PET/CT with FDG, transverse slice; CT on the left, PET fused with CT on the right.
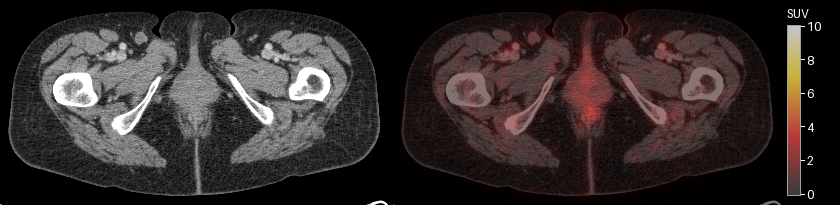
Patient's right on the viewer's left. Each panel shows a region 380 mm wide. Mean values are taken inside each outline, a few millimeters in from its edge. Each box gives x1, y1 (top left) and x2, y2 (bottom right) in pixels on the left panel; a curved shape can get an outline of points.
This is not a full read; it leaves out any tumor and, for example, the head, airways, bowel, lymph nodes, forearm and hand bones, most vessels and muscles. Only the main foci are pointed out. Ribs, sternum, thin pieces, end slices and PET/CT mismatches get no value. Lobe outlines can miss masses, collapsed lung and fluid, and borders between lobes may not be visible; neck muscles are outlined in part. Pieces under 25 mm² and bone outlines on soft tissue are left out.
The slice passes through the pelvis.
On this slice:
Left gluteus maximus: x1=235 y1=114 x2=325 y2=164; mean SUV 0.6
Right gluteus maximus: x1=61 y1=117 x2=162 y2=165; mean SUV 0.5
Right iliopsoas muscle: x1=92 y1=69 x2=99 y2=76
Left ischiopubic ramus and ischium: outline 229,75 236,78 253,100 271,111 271,122 266,124 247,107 237,89 233,87; mean SUV 1.1
Right ischiopubic ramus and ischium: outline 158,77 156,90 136,124 126,133 120,133 113,127 115,118 136,108; mean SUV 1.2
Left femur: x1=289 y1=67 x2=329 y2=100; mean SUV 0.7
Right femur: x1=52 y1=72 x2=96 y2=106; mean SUV 0.8